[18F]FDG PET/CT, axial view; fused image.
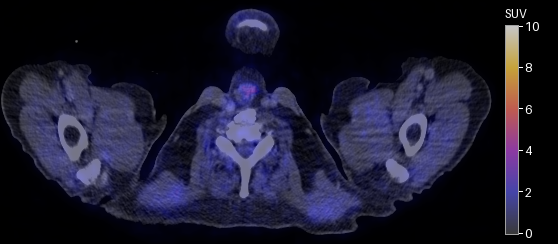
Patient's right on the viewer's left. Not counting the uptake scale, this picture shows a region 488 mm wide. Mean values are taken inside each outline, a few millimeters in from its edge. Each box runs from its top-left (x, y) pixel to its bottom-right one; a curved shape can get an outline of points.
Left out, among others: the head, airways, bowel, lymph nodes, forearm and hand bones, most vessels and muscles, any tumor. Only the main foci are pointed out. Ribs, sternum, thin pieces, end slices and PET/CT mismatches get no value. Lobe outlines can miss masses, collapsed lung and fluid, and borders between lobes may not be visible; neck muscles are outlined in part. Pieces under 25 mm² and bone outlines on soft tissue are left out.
Level of the lower cervical spine.
On this slice:
- Left deep back muscles (part): (252, 166) to (279, 196); SUVmean 1.3
- Right deep back muscles (part): (203, 160) to (236, 193); SUVmean 1.1
- Right clavicle: (102, 174) to (106, 181)
- Left humerus: (399, 114) to (426, 156); SUVmean 0.8
- Right humerus: (58, 114) to (87, 161); SUVmean 0.5
- Left scapula: (387, 160) to (408, 181)
- Right scapula: (77, 159) to (99, 184); SUVmean 1.0
- Cervical vertebrae (parts of three levels): (233, 109) to (254, 122) and (226, 122) to (260, 141) and outline (218, 137) (228, 140) (242, 159) (248, 159) (262, 140) (272, 139) (272, 147) (249, 168) (246, 196) (239, 196) (241, 168) (216, 145); SUVmean 1.0